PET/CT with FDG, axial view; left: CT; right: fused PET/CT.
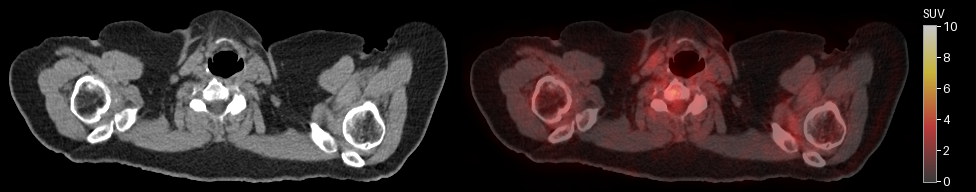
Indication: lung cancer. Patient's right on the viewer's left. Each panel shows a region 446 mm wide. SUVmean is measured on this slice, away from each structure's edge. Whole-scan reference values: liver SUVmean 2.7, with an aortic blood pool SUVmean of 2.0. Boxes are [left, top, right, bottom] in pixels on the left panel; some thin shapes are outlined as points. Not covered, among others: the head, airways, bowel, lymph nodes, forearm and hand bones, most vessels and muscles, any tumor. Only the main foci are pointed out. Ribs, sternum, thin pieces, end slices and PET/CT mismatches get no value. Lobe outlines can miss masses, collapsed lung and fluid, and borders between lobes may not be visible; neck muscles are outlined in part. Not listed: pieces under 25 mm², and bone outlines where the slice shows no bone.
Middle of the neck.
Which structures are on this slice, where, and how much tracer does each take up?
Structures:
Left deep back muscles (part): [226, 117, 246, 139]; SUVmean about 1.5
Right deep back muscles (part): [186, 115, 210, 136]; SUVmean about 1.2
Left clavicle: [311, 124, 336, 150]; SUVmean about 1.9
Right clavicle: [115, 109, 136, 130]; SUVmean about 1.1
Left humerus: [343, 101, 384, 149]; SUVmean about 1.3
Right humerus: [71, 76, 110, 123]; SUVmean about 1.7
Left scapula: [342, 148, 363, 166]; SUVmean about 1.0
Right scapula: [88, 117, 115, 142]; SUVmean about 1.5
Cervical vertebrae (parts of two levels): [203, 78, 228, 99] and [226, 95, 245, 111] and [191, 100, 203, 106] and [192, 104, 205, 110]; SUVmean about 3.6